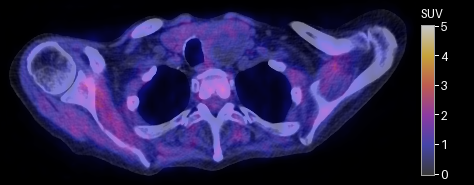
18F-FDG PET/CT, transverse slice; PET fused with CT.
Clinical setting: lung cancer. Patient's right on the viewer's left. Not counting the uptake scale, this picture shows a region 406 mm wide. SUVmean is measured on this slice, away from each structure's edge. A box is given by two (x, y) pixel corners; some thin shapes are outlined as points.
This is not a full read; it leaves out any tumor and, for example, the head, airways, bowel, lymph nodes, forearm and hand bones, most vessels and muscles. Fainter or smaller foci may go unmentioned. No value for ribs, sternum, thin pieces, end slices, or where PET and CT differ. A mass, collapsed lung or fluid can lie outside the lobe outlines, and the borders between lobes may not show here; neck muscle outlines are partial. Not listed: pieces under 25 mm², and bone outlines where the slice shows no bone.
The slice passes through the thoracic inlet.
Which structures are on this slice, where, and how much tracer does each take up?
| Structure | Location | Uptake |
|---|---|---|
| left upper lobe | (237, 64)-(288, 120) | SUVmean 0.4 |
| right upper lobe | (140, 67)-(188, 122) | SUVmean 0.3 |
| left thyroid lobe | (195, 26)-(210, 57) | - |
| right thyroid lobe | (178, 26)-(194, 49) | - |
| left deep back muscles | (221, 123)-(249, 148) | SUVmean 1.3 |
| right deep back muscles | (180, 121)-(211, 151) | SUVmean 1.1 |
| left clavicle | (290, 21)-(369, 54) | SUVmean 0.9 |
| right clavicle | (131, 19)-(162, 37) | SUVmean 1.1 |
| right humerus | (27, 41)-(76, 94) | SUVmean 0.7 |
| left scapula | outline (374, 26) (387, 29) (395, 40) (390, 65) (345, 97) (320, 123) (310, 142) (306, 142) (318, 111) (317, 100) (311, 98) (314, 94) (310, 91) (311, 83) (322, 83) (327, 94) (323, 100) (341, 95) (373, 61) (375, 52) (367, 32) | SUVmean 0.9 |
| right scapula | outline (86, 46) (95, 49) (104, 62) (95, 92) (98, 121) (120, 141) (135, 145) (148, 162) (148, 168) (137, 154) (113, 149) (111, 147) (116, 143) (101, 130) (85, 108) (61, 99) (78, 71) (90, 66) (83, 51) | SUVmean 1.4 |
| vertebrae (parts of three levels) | (198, 69)-(225, 77) and (200, 78)-(229, 99) and outline (227, 103) (233, 104) (233, 109) (245, 117) (246, 123) (243, 125) (231, 119) (222, 121) (217, 132) (222, 157) (215, 160) (214, 132) (209, 121) (200, 119) (188, 126) (184, 123) (190, 114) (198, 111) (198, 104) (203, 104) (209, 114) (217, 118) | SUVmean 1.7 |
| right ribs | (143, 67)-(156, 80) and (192, 79)-(198, 91) and (127, 97)-(139, 109) and outline (188, 110) (189, 113) (182, 123) (172, 126) (159, 136) (143, 137) (135, 131) (135, 127) (138, 126) (166, 123) | - |
| left ribs | (269, 61)-(285, 71) and (291, 89)-(300, 103) and outline (240, 107) (269, 123) (299, 125) (293, 133) (281, 136) (257, 122) (249, 121) | - |